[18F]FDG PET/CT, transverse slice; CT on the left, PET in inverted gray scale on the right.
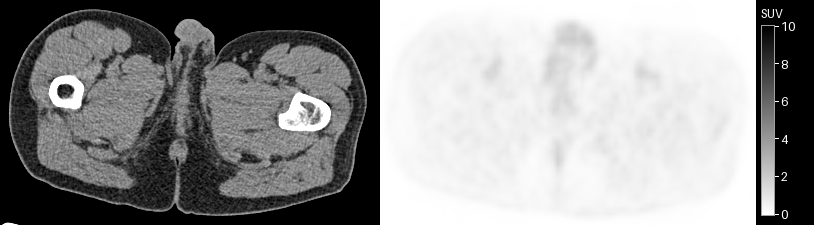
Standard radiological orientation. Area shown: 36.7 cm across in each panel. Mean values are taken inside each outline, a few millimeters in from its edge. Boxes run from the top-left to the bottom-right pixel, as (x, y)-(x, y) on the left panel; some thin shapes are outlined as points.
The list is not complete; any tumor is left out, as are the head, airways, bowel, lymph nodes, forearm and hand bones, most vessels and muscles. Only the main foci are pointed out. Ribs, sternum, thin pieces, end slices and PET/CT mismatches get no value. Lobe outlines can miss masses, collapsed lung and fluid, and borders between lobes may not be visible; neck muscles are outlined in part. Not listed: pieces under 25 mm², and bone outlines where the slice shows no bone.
Upper thighs.
Left gluteus maximus, (223, 141)-(331, 196), SUVmean about 0.5. Right gluteus maximus (38, 117)-(128, 185): SUVmean about 0.5. The left iliopsoas is at (280, 87)-(291, 96). Left femur (279, 93)-(330, 131): SUVmean about 0.7. Right femur (49, 75)-(83, 109): SUVmean about 0.4.